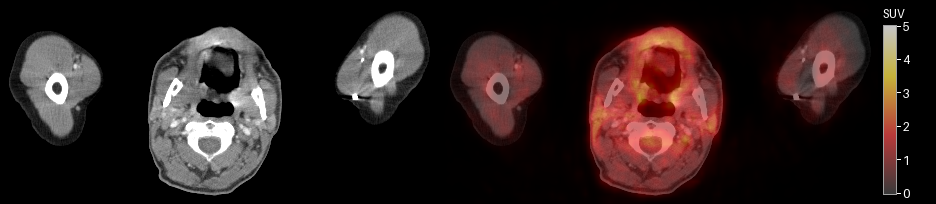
18F-FDG PET/CT, transverse slice; CT on the left, PET fused with CT on the right.
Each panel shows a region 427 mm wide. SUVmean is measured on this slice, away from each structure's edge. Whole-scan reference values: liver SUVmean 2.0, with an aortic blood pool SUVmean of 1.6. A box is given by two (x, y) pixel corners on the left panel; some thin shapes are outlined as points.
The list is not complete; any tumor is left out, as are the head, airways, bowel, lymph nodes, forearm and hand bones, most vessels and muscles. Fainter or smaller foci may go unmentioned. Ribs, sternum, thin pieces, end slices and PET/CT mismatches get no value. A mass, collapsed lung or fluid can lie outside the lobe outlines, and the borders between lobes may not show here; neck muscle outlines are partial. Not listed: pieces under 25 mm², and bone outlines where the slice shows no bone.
Level of the upper cervical spine.
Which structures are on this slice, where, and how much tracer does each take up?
Left humerus (372, 50)-(393, 86): mean SUV 1.0. Right humerus, (46, 72)-(67, 104), mean SUV 0.5. The cervical vertebra is at (184, 121)-(234, 160), mean SUV 1.6.
Focal uptake at the level of the upper neck, near the midline, in front of the spine, at (197, 92)-(202, 101): SUV up to 3.1 here. There is a focus of increased uptake at the level of the upper neck, over 4 cm in front of the spine (SUV up to 2.9 here), at (214, 38)-(224, 41).